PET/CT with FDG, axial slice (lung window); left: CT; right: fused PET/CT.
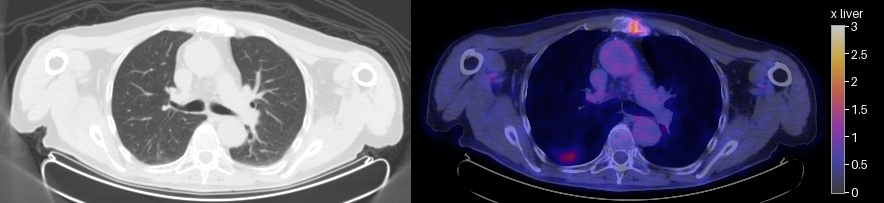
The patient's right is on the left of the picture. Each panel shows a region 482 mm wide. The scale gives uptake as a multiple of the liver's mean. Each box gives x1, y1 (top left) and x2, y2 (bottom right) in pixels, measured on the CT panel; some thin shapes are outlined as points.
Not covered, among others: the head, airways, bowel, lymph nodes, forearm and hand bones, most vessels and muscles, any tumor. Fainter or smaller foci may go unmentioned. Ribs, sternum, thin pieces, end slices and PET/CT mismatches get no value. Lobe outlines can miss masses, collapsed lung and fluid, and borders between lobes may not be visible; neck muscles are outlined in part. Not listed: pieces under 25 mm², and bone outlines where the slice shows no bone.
Thoracic level.
Anatomy and uptake:
Left lower lobe: x1=229 y1=125 x2=292 y2=166; mean uptake 0.3 times the liver's
Right lower lobe: x1=158 y1=113 x2=206 y2=163; mean uptake 0.3 times the liver's
Left upper lobe: x1=231 y1=36 x2=305 y2=140; mean uptake 0.2 times the liver's
Right upper lobe: x1=111 y1=30 x2=191 y2=161; mean uptake 0.2 times the liver's
Aorta: x1=184 y1=41 x2=219 y2=75 and x1=218 y1=117 x2=245 y2=145; mean uptake 0.8 times the liver's
Pulmonary artery: x1=218 y1=75 x2=257 y2=122; mean uptake 0.8 times the liver's
Left deep back muscles: x1=209 y1=171 x2=236 y2=183
Right deep back muscles: x1=177 y1=170 x2=200 y2=182
Left humerus: x1=353 y1=62 x2=375 y2=85; mean uptake 0.2 times the liver's
Right humerus: x1=45 y1=48 x2=67 y2=73; mean uptake 0.3 times the liver's
Left scapula: outline 315,140 321,141 319,149 308,155 287,176 283,177 282,174 293,166 296,160
Right scapula: outline 92,125 98,126 108,154 118,165 125,169 124,171 121,171 114,165 103,146 93,139 90,132
Sternum: x1=197 y1=17 x2=233 y2=35
Vertebrae (parts of two levels): x1=176 y1=126 x2=234 y2=174 and x1=201 y1=170 x2=207 y2=182
Right ribs: x1=154 y1=25 x2=169 y2=33 and x1=116 y1=49 x2=128 y2=63 and x1=106 y1=83 x2=112 y2=99 and x1=108 y1=117 x2=115 y2=134 and x1=119 y1=147 x2=130 y2=162 and outline 189,147 191,148 190,157 181,163 175,164 170,171 154,172 145,169 147,167 173,163 183,157
Left ribs: x1=263 y1=33 x2=276 y2=42 and x1=297 y1=61 x2=306 y2=75 and x1=306 y1=87 x2=311 y2=102 and x1=303 y1=116 x2=309 y2=130 and x1=292 y1=138 x2=301 y2=151 and outline 221,147 225,154 240,166 268,168 281,162 285,162 285,164 279,171 273,173 238,169 219,156